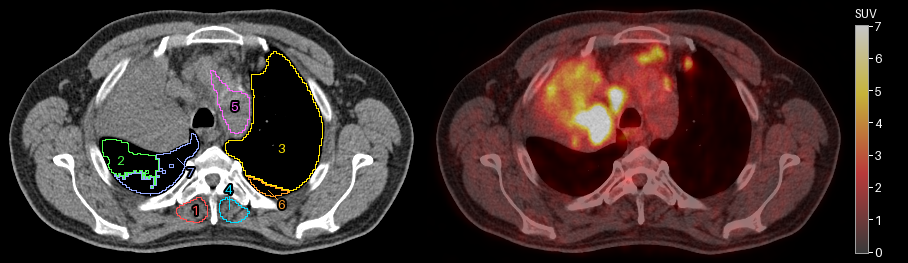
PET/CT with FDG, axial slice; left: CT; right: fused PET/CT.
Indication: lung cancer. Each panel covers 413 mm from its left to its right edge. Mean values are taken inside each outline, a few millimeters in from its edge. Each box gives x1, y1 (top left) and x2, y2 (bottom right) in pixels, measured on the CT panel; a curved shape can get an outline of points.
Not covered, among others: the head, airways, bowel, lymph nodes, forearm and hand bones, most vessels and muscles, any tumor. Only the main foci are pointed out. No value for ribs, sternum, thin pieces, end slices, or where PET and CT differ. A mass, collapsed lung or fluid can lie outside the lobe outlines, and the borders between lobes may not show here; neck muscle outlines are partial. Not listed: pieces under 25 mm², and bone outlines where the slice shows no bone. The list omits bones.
Chest.
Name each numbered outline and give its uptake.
1: right deep back muscles, SUVmean 0.8
2: right lower lobe, SUVmean 0.6
3: left upper lobe, SUVmean 0.5
4: left deep back muscles, SUVmean 0.8
5: aorta
6: left lower lobe
7: right upper lobe, SUVmean 0.7
Increased uptake in the chest, right of the midline covers x1=117 y1=61 x2=201 y2=146 (peak above SUV 7, the top of the scale). There is a focus of increased uptake in the chest, near the midline, next to the sternum (peak SUV 5.5 in this picture), at x1=210 y1=45 x2=237 y2=64. Focal uptake in the chest, right of the midline, at x1=145 y1=134 x2=151 y2=147: peak SUV 4.5 in this picture. A focus of increased uptake lies in the chest, left of the midline, next to the left upper lobe, at x1=257 y1=59 x2=264 y2=68; peak SUV 4.4 in this picture. A focus of increased uptake lies in the chest, left of the midline, at x1=236 y1=77 x2=244 y2=85; peak SUV 4.0 in this picture. A focus of increased uptake lies in the chest, near the midline, next to the right upper lobe, at x1=194 y1=133 x2=201 y2=139; peak SUV 3.5 in this picture.